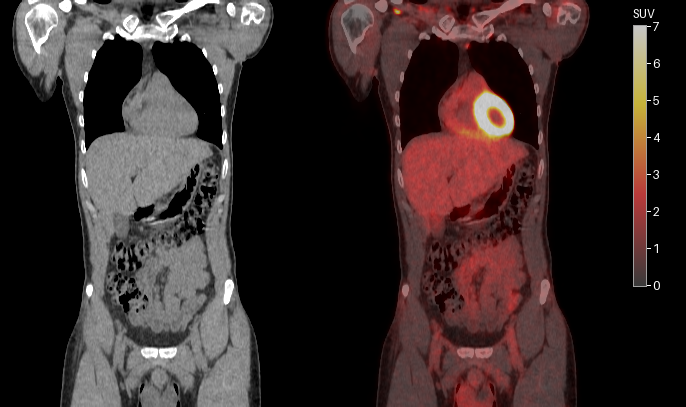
18F-FDG PET/CT, coronal view; CT on the left, PET fused with CT on the right.
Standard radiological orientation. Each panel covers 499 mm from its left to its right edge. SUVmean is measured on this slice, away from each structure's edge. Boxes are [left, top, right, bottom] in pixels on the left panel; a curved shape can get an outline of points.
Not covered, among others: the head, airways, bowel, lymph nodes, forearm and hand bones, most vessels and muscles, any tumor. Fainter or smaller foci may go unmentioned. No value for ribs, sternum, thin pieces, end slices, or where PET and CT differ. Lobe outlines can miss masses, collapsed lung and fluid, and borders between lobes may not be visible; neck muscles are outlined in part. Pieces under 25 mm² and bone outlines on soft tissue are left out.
The plane lies in the front part of the trunk.
The gallbladder is at [112, 212, 128, 238], SUVmean 1.4. The liver is at [86, 133, 208, 234], SUVmean 2.0. Left lower lobe: [216, 140, 220, 146]. Right middle lobe, [83, 88, 130, 146], SUVmean 0.3. Left upper lobe [153, 42, 221, 143]: SUVmean 0.3. The right upper lobe is at [84, 37, 142, 94], SUVmean 0.3. The stomach is at outline 197,161 201,161 203,166 199,172 196,188 189,204 179,217 170,222 161,225 152,224 148,220 151,209 169,201 169,198 180,187 185,174, SUVmean 1.1. Myocardium outline 174,93 183,96 195,109 198,116 198,124 195,131 180,134 174,131 166,122 163,115 163,105 166,98: above SUV 7, the top of the scale. Right atrium at [122, 98, 134, 117]. The left ventricle is at [171, 100, 194, 131], SUVmean 4.4. Right ventricle [133, 75, 179, 136]: SUVmean 2.6. The left external iliac or femoral artery is at [192, 326, 201, 355]. Right external iliac or femoral artery: [115, 333, 120, 355]. Left femoral vein at [190, 335, 198, 355]. Right femoral vein at [119, 342, 124, 355]. The pulmonary artery is at [155, 74, 164, 76]. Left iliopsoas, [200, 289, 225, 357], SUVmean 0.6. Right iliopsoas [94, 302, 114, 350]: SUVmean 0.6. Left ilium [224, 279, 232, 302]: SUVmean 0.9. Left pubic bone near the pubic tubercle, [160, 347, 175, 357], SUVmean 1.3. Right pubic bone near the pubic tubercle [141, 347, 156, 357]: SUVmean 1.2. Right ilium at [86, 286, 91, 295]. Left clavicle, outline 193,0 217,1 216,3 211,1 210,3 202,4 198,8 184,11 166,27 160,27 157,24 156,18 160,14 168,11 178,11, SUVmean 0.9. Right clavicle [122, 16, 137, 32] and [71, 0, 84, 3]: SUVmean 0.8. The left humerus is at [241, 2, 263, 24], SUVmean 0.7. Right humerus [25, 4, 57, 52]: SUVmean 0.2. Left scapula at [227, 4, 234, 15]. Right scapula, [58, 0, 70, 11] and [29, 0, 43, 6], SUVmean 0.8. The sternum is at [132, 25, 164, 39]. Right ribs: [103, 33, 113, 39] and [92, 51, 95, 59] and [84, 74, 87, 81] and [80, 91, 82, 101] and [79, 116, 83, 125] and [81, 140, 84, 153] and [82, 170, 86, 187]. Left ribs: [180, 35, 189, 41] and [202, 49, 206, 57] and [213, 67, 216, 74] and [218, 84, 221, 94] and [221, 107, 223, 117] and [222, 133, 225, 143] and [222, 161, 226, 178].
There is a focus of increased uptake in the chest, right of the midline (peak SUV 6.4 in this picture), at [77, 9, 84, 13].